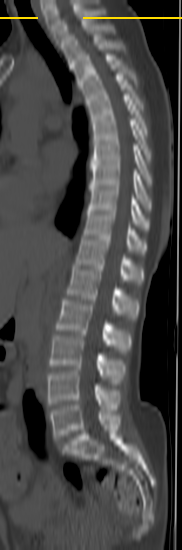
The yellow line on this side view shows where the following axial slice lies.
The line crosses the T1 vertebral body.
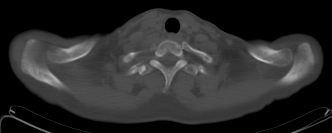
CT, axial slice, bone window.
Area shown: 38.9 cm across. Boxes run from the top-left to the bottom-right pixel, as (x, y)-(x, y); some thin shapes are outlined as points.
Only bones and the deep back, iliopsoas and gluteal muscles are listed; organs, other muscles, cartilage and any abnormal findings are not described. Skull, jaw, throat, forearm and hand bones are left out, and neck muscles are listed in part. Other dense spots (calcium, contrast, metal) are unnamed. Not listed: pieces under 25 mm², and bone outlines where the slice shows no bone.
| Structure | Location |
|---|---|
| T1 vertebra | outline (181, 60) (185, 61) (186, 64) (174, 73) (168, 87) (165, 89) (166, 79) (164, 74) (151, 65) (150, 61) (158, 62) (169, 68) and (155, 40)-(182, 57) |
| part of T2 | (185, 65)-(197, 74) and (139, 65)-(151, 74) |
| left 1st rib | (183, 42)-(211, 62) |
| left 2nd rib | (184, 57)-(212, 76) |
| right 1st rib | (124, 52)-(138, 62) |
| right 2nd rib | (122, 57)-(150, 75) |
| left clavicle | (251, 48)-(291, 65) |
| right clavicle | (48, 44)-(90, 62) |
| left scapula | (282, 45)-(311, 82) |
| right scapula | (23, 40)-(63, 86) |
| left deep back muscles | (172, 73)-(192, 93) |
| right deep back muscles | (143, 72)-(162, 90) |